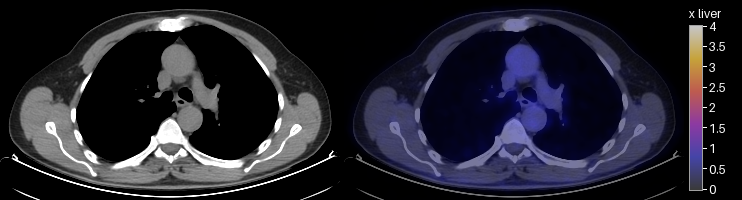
[18F]FDG PET/CT, axial view; left: CT; right: fused PET/CT.
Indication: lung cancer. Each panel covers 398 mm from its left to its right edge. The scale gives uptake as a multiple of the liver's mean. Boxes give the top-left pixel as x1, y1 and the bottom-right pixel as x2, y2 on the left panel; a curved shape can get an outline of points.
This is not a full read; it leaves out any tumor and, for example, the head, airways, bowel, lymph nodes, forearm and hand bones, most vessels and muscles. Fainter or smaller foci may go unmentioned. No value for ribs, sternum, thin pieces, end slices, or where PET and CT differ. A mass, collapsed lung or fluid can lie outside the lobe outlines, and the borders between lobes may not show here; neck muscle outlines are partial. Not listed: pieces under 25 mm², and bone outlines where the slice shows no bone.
Thoracic level.
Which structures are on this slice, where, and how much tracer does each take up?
[{"structure": "left lower lobe", "location": "x1=190 y1=110 x2=274 y2=159", "uptake": "mean uptake 0.2 times the liver's"}, {"structure": "right lower lobe", "location": "x1=79 y1=102 x2=175 y2=160", "uptake": "mean uptake 0.2 times the liver's"}, {"structure": "left upper lobe", "location": "x1=181 y1=26 x2=278 y2=118", "uptake": "mean uptake 0.1 times the liver's"}, {"structure": "right upper lobe", "location": "x1=76 y1=32 x2=177 y2=122", "uptake": "mean uptake 0.2 times the liver's"}, {"structure": "aorta", "location": "x1=162 y1=45 x2=193 y2=76 and x1=178 y1=105 x2=202 y2=131", "uptake": "mean uptake 0.7 times the liver's"}, {"structure": "pulmonary artery", "location": "x1=195 y1=82 x2=214 y2=106"}, {"structure": "left deep back muscles", "location": "x1=175 y1=160 x2=202 y2=176", "uptake": "mean uptake 0.3 times the liver's"}, {"structure": "right deep back muscles", "location": "x1=140 y1=160 x2=167 y2=174", "uptake": "mean uptake 0.3 times the liver's"}, {"structure": "left scapula", "location": "outline 295,124 299,125 300,129 285,141 279,152 267,159 256,162 246,172 245,169 254,161 266,158 275,153"}, {"structure": "right scapula", "location": "outline 48,122 54,124 55,131 64,150 74,159 87,163 95,173 95,177 91,177 90,170 83,163 72,159 63,152 57,138 47,130 46,124"}, {"structure": "sternum", "location": "x1=158 y1=18 x2=184 y2=31"}, {"structure": "vertebrae (parts of two levels)", "location": "x1=156 y1=120 x2=183 y2=143 and x1=155 y1=149 x2=167 y2=157 and x1=170 y1=149 x2=185 y2=158"}, {"structure": "right ribs", "location": "x1=80 y1=74 x2=90 y2=91 and x1=71 y1=109 x2=75 y2=122 and x1=74 y1=130 x2=81 y2=144 and outline 152,137 156,140 156,147 137,164 119,168 113,167 115,164 145,150 and x1=85 y1=151 x2=97 y2=163"}, {"structure": "left ribs", "location": "x1=254 y1=55 x2=268 y2=75 and x1=278 y1=94 x2=283 y2=108 and x1=275 y1=119 x2=280 y2=132 and x1=258 y1=140 x2=270 y2=153 and outline 185,140 200,153 216,159 239,160 242,164 237,167 224,167 203,163 184,147"}]